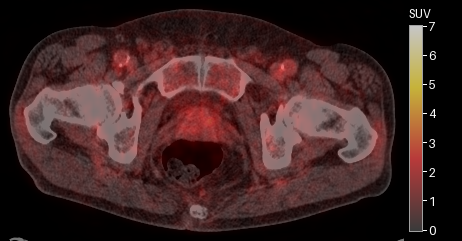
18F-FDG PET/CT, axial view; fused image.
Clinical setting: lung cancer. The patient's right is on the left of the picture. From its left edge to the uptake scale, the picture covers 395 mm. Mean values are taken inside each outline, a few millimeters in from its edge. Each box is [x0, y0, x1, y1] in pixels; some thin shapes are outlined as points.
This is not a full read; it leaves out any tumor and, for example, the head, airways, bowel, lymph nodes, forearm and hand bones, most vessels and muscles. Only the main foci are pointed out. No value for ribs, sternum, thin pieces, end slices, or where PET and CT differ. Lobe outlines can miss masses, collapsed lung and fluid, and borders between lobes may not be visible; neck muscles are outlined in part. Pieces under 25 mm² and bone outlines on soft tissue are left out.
Pelvic level.
| Structure | Location | Uptake |
|---|---|---|
| left femoral artery | [281, 60, 297, 73] | - |
| right femoral artery | [115, 51, 129, 65] | - |
| left femoral vein | [270, 63, 283, 78] | - |
| right femoral vein | [127, 57, 137, 68] | - |
| left gluteus maximus | [224, 163, 377, 216] | mean SUV 0.6 |
| right gluteus maximus | outline 29,143 49,146 119,176 152,186 171,199 171,208 159,213 59,184 44,175 30,158 | mean SUV 0.6 |
| left iliopsoas muscle | [301, 68, 335, 98] | mean SUV 0.8 |
| right iliopsoas muscle | [78, 54, 108, 78] | mean SUV 0.7 |
| left pubis | [202, 56, 250, 101] | mean SUV 1.4 |
| left acetabulum and ischium | [260, 114, 301, 169] | mean SUV 0.8 |
| right acetabulum, ischium and pubis | outline 174,56 198,56 198,89 182,90 168,98 160,93 155,81 144,83 136,99 141,110 135,155 130,163 114,161 108,153 107,142 98,135 99,127 113,124 121,117 129,119 134,112 134,88 | mean SUV 1.0 |
| right acetabulum | [116, 82, 121, 87] | - |
| coccyx or lowest sacrum | [190, 205, 206, 218] | - |
| left femur | [282, 93, 377, 162] | mean SUV 0.6 |
| right femur | [24, 83, 122, 143] | mean SUV 0.5 |